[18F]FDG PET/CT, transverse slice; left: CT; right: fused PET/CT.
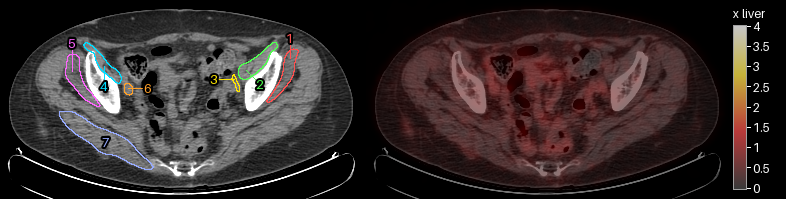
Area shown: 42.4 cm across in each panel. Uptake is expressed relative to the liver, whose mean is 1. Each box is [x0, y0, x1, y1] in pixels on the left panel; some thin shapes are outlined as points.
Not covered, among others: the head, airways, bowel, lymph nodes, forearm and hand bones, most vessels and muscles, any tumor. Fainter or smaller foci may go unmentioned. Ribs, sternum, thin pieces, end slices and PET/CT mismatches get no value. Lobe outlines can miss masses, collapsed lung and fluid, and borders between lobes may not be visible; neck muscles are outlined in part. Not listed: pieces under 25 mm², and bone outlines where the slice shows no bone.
Pelvic level.
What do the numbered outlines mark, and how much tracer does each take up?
1: left gluteus minimus, mean uptake 0.3 times the liver's
2: left iliopsoas, mean uptake 0.3 times the liver's
3: left external iliac artery
4: right iliopsoas
5: right gluteus minimus, mean uptake 0.3 times the liver's
6: right external iliac vein
7: right gluteus maximus, mean uptake 0.3 times the liver's
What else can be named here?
Right external iliac artery: [121, 73, 127, 83]
Left external iliac vein: [225, 80, 235, 92]
Left gluteus maximus: outline 301,105 308,106 309,111 296,127 263,143 235,163 221,163 226,151 251,128; mean uptake 0.3 times the liver's
Left gluteus medius: outline 301,49 311,52 317,61 315,96 306,102 262,116 266,108 298,78 300,71 297,56; mean uptake 0.3 times the liver's
Right gluteus medius: outline 53,55 60,55 62,58 60,79 64,85 104,121 94,118 82,109 59,108 46,99 39,83 39,73 44,61; mean uptake 0.3 times the liver's
Left ilium: [245, 52, 281, 110]; mean uptake 0.4 times the liver's
Right ilium: [85, 51, 119, 113]; mean uptake 0.5 times the liver's
Sacrum: [152, 160, 212, 175]